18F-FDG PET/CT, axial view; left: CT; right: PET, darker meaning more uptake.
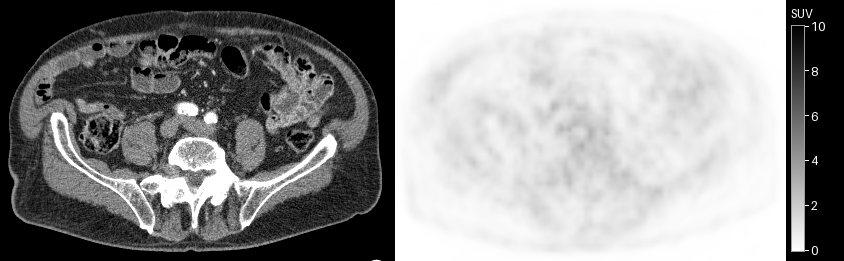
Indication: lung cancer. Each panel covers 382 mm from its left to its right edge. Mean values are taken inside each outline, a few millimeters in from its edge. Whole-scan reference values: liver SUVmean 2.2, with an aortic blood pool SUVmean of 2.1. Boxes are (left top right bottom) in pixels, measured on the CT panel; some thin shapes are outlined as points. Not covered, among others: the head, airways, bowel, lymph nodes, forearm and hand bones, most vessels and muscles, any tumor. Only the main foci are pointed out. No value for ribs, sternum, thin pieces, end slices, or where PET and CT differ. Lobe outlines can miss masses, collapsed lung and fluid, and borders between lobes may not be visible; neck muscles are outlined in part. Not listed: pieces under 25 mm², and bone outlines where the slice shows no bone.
Pelvis.
Left common iliac artery at (204 113 210 124). Right common iliac artery at (176 103 198 116). The left common iliac vein is at (181 117 211 135), SUVmean 2.2, similar to the liver. The right common iliac vein is at (161 117 178 138), SUVmean 2.2, similar to the liver. Left deep back muscles, (202 207 237 238), SUVmean 1.0. Right deep back muscles, (158 205 187 238), SUVmean 0.7. Left gluteus medius, outline 324,165 331,166 331,178 320,190 282,202 266,212 262,210 279,191, SUVmean 0.7. The right gluteus medius is at outline 45,150 52,151 71,170 117,194 132,211 132,218 51,187 42,165, SUVmean 0.8. Left psoas, (235 120 264 167), SUVmean 0.9. Left iliacus: (259 171 277 178). Right psoas, (122 123 155 162), SUVmean 1.0. The right iliacus is at (90 160 130 176). Left ilium outline 327,136 335,140 334,153 311,172 268,196 249,224 242,227 241,210 253,189 251,183 266,182 292,170: SUVmean 1.4. Right ilium outline 54,113 63,114 70,144 87,165 113,179 135,180 154,213 152,232 141,227 135,211 117,192 76,169 62,156 51,132 50,119: SUVmean 1.3. The sacrum is at (141 176 172 195) and (236 182 250 193), SUVmean 1.6. Vertebra, (167 137 238 227) and (211 199 218 204), SUVmean 2.0.